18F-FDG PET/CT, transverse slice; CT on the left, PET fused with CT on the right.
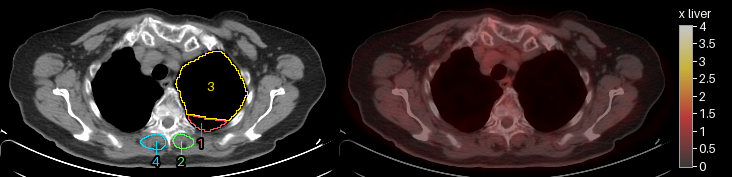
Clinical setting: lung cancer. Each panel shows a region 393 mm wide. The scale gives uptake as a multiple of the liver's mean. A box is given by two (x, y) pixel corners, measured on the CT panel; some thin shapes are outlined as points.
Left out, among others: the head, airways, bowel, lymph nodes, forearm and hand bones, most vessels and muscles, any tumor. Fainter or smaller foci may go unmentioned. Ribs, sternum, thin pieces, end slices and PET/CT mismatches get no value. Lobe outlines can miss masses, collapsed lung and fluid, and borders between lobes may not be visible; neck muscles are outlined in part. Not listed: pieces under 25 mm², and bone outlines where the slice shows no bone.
Chest.
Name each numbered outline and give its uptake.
1: lower lobe of the left lung
2: left paraspinal muscles, about 0.4 x liver
3: upper lobe of the left lung, about 0.2 x liver
4: right paraspinal muscles, about 0.4 x liver
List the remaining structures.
Left clavicle: (184, 35)-(200, 50)
Right clavicle: (139, 29)-(154, 45)
Left scapula: outline (279, 88) (283, 89) (283, 93) (274, 96) (270, 110) (255, 125) (254, 131) (259, 135) (256, 138) (231, 136) (224, 140) (230, 133) (245, 133) (268, 109) (271, 91)
Right scapula: outline (55, 88) (64, 88) (68, 92) (71, 110) (91, 130) (104, 131) (112, 135) (117, 143) (100, 136) (90, 136) (89, 140) (78, 138) (76, 135) (81, 124) (68, 112) (65, 98) (53, 92)
Sternum: (147, 19)-(195, 41)
Vertebrae (parts of two levels): (156, 91)-(181, 114) and outline (158, 114) (164, 115) (161, 125) (165, 129) (169, 129) (174, 124) (173, 115) (176, 115) (178, 121) (191, 131) (175, 133) (169, 142) (163, 132) (146, 132) (146, 129) (156, 123); about 0.6 x liver
Right ribs: (113, 34)-(132, 50) and (90, 65)-(98, 76) and (86, 81)-(90, 93) and (91, 102)-(100, 117) and (148, 114)-(155, 124)
Left ribs: (241, 72)-(249, 84) and (247, 92)-(251, 102) and (230, 112)-(242, 125) and (181, 113)-(194, 129)